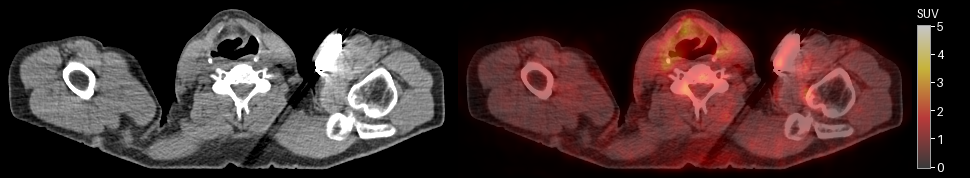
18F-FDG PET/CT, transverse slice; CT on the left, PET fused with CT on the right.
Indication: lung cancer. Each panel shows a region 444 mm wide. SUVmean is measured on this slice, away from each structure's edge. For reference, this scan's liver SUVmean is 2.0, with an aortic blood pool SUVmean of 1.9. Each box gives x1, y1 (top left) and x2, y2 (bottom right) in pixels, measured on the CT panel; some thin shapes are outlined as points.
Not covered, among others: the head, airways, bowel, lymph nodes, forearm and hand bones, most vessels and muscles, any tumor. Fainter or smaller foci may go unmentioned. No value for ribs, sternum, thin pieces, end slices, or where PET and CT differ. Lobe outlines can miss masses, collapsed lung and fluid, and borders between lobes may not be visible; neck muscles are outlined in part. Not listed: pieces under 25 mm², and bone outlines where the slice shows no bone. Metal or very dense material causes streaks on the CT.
The slice passes through the middle of the neck.
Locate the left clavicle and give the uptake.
At x1=310 y1=32 x2=343 y2=73 and x1=326 y1=114 x2=352 y2=139; mean SUV 1.4.
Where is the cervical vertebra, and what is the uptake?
Outline 240,64 255,72 265,67 265,73 271,76 263,77 262,71 257,74 260,80 268,81 269,88 256,91 246,101 248,113 243,106 238,117 233,98 213,89 216,80 212,75 219,77 216,69 229,72; mean SUV 1.8.
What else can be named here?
Right humerus: x1=63 y1=62 x2=95 y2=99; mean SUV 1.0
Left scapula: x1=349 y1=110 x2=394 y2=138; mean SUV 0.6
Left humerus: x1=348 y1=68 x2=397 y2=120; mean SUV 0.7
A focus of increased uptake lies in the middle of the neck, right of the midline, in front of the spine, at x1=223 y1=24 x2=229 y2=34; SUV up to 3.1 here.